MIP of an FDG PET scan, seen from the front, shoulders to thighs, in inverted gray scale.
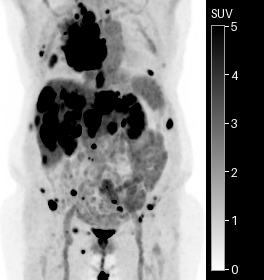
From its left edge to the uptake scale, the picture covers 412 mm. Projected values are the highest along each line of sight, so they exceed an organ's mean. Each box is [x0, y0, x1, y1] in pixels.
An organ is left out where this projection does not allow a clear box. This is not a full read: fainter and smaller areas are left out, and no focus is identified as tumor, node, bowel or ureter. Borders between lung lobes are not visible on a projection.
From top to bottom:
- Spleen: [128, 75, 167, 117]; projected value about SUV 2.5
- Left kidney: [115, 90, 149, 144]; peak over SUV 5, where the scale ends
- Right kidney: [54, 106, 85, 159]; peak over SUV 5, where the scale ends
- Urinary bladder: [88, 224, 121, 241]; peak over SUV 5, where the scale ends
There is a focus of increased uptake in the region below the hip bones, near the midline (peak over SUV 5, where the scale ends), at [97, 271, 109, 279]. Focal uptake over the right hip bone, at [47, 199, 57, 210]: peak over SUV 5, where the scale ends. Increased uptake in the chest, right of the midline covers [60, 2, 107, 72] (peak over SUV 5, where the scale ends). A focus of increased uptake lies in the lower chest or upper abdomen, right of the midline, at [36, 86, 54, 112]; peak over SUV 5, where the scale ends. There is a focus of increased uptake over a left rib (peak over SUV 5, where the scale ends), at [165, 119, 173, 128]. A focus of increased uptake lies over the right hip bone, at [70, 189, 77, 196]; peak over SUV 5, where the scale ends.
Further increased uptake at [98, 238, 107, 245] (peak over SUV 5, where the scale ends) lies outside the named organs, though on this projection it may overlap them. There is also increased uptake at [82, 90, 114, 134], [39, 112, 59, 151], [59, 87, 69, 106], [66, 93, 78, 108] and [114, 98, 122, 113] on this projection (brightest of these: peak over SUV 5, where the scale ends).